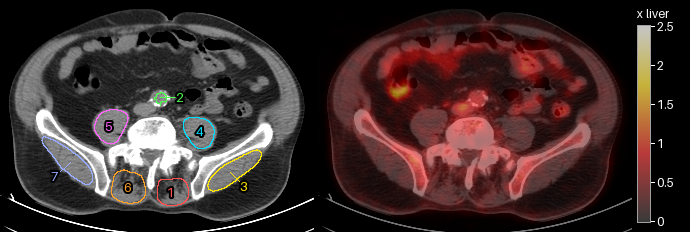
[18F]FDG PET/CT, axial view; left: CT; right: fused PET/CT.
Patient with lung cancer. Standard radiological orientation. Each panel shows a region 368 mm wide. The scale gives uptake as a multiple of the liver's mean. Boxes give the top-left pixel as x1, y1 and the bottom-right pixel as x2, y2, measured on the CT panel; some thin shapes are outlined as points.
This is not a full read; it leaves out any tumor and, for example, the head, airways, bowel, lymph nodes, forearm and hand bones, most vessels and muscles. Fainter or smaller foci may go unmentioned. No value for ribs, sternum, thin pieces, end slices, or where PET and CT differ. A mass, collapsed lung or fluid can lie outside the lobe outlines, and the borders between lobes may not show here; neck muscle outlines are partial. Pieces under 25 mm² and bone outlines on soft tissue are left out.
The slice passes through the pelvis.
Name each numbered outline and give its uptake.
1: left paraspinal muscles, about 0.3 x liver
2: aorta
3: left gluteus medius, about 0.2 x liver
4: left psoas muscle, about 0.2 x liver
5: right psoas muscle, about 0.4 x liver
6: right paraspinal muscles, about 0.3 x liver
7: right gluteus medius, about 0.3 x liver
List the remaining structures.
Right common iliac vein: x1=136 y1=107 x2=142 y2=112
Left iliac bone: outline 264,123 271,130 269,142 217,166 207,178 203,194 197,199 193,198 191,183 198,172 200,161 235,148; about 0.7 x liver
Right iliac bone: outline 41,110 46,110 57,126 72,140 101,154 109,179 104,195 95,189 95,174 87,160 67,144 39,129 36,117; about 0.8 x liver
Sacrum: x1=189 y1=161 x2=196 y2=168
Vertebrae (parts of two levels): x1=129 y1=118 x2=174 y2=148 and x1=109 y1=142 x2=145 y2=162 and x1=162 y1=144 x2=191 y2=161 and x1=132 y1=155 x2=140 y2=163 and x1=163 y1=156 x2=176 y2=166 and x1=147 y1=166 x2=155 y2=188; about 0.7 x liver